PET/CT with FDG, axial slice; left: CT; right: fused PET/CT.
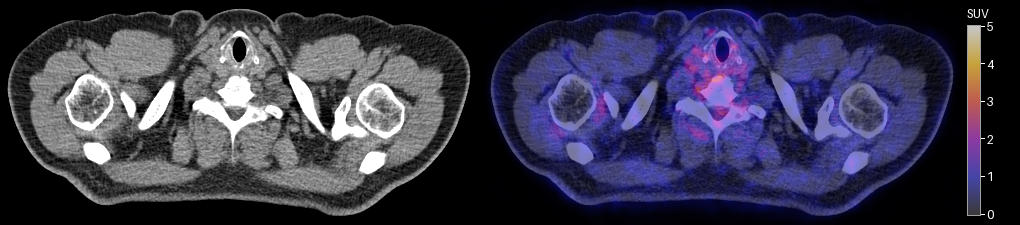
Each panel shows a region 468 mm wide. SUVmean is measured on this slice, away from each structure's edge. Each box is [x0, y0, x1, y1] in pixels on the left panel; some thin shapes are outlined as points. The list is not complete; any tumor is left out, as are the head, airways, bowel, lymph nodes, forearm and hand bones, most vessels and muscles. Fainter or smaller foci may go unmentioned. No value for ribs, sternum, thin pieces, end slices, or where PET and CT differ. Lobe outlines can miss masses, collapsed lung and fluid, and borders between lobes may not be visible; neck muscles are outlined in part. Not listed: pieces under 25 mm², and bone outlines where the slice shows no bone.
Level of the thoracic inlet.
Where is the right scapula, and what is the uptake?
At [108, 92, 136, 127] and [83, 142, 108, 163]; SUVmean 0.7.
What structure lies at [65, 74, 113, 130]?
Right humerus, SUVmean 0.4.
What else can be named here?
Left deep back muscles: [238, 125, 268, 162]; SUVmean 0.9
Left humerus: [356, 83, 404, 137]; SUVmean 0.4
Left rib: [263, 105, 281, 118]
Right rib: [193, 99, 206, 109]
Left clavicle: outline 290,72 308,89 323,131 305,113 290,82; SUVmean 0.8
Left scapula: [331, 98, 369, 139] and [361, 151, 386, 173]; SUVmean 0.9
Right clavicle: outline 169,81 173,82 173,87 161,114 149,126 134,128 136,120 144,115; SUVmean 0.7
Right deep back muscles: [197, 120, 227, 158]; SUVmean 1.0
Vertebrae (parts of two levels): [217, 77, 253, 104] and outline 209,102 219,103 232,122 255,106 262,108 268,116 241,125 232,139 231,129 225,122 208,113 198,112; SUVmean 1.2